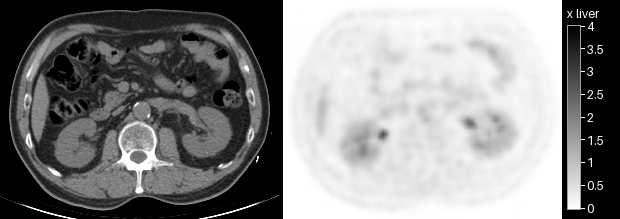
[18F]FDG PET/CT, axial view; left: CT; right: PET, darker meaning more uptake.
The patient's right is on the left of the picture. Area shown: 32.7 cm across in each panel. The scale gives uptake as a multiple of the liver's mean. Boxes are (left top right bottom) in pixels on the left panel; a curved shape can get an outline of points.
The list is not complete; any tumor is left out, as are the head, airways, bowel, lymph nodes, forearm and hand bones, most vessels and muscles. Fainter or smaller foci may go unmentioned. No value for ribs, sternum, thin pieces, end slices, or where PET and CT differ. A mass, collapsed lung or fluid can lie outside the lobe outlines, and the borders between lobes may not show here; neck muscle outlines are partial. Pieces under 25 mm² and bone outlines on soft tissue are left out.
The slice passes through the abdomen.
Left kidney, (181 107 230 157), mean uptake 1.1 times the liver's. Right kidney (55 118 95 166): mean uptake 1.2 times the liver's. The liver is at (32 75 49 140), mean uptake on this slice 0.8 times the whole liver's mean. Pancreas, (105 90 127 108), mean uptake 0.5 times the liver's. Aorta (133 102 150 119): mean uptake 0.8 times the liver's. Inferior vena cava at (112 107 123 115). Left deep back muscles, (144 167 208 193), mean uptake 0.3 times the liver's. Right deep back muscles (68 170 134 195): mean uptake 0.3 times the liver's. Left psoas (159 129 176 157): mean uptake 0.3 times the liver's. Right psoas (103 132 116 159): mean uptake 0.4 times the liver's. The vertebra is at outline 134,122 143,123 153,130 155,158 171,164 143,169 140,192 136,191 136,171 115,164 123,155 118,141 120,132, mean uptake 0.5 times the liver's. Right ribs at (24 96 30 108) and (26 134 31 147) and (49 169 59 175). Left ribs at (249 95 255 102) and (248 129 253 142) and (219 163 230 168).
On PET there is increased uptake at (185 121 189 125), in or next to the left kidney (peak uptake 2.3 times the liver's mean). On PET there is increased uptake at (97 131 102 137), in or next to the right kidney (peak uptake 2.8 times the liver's mean).